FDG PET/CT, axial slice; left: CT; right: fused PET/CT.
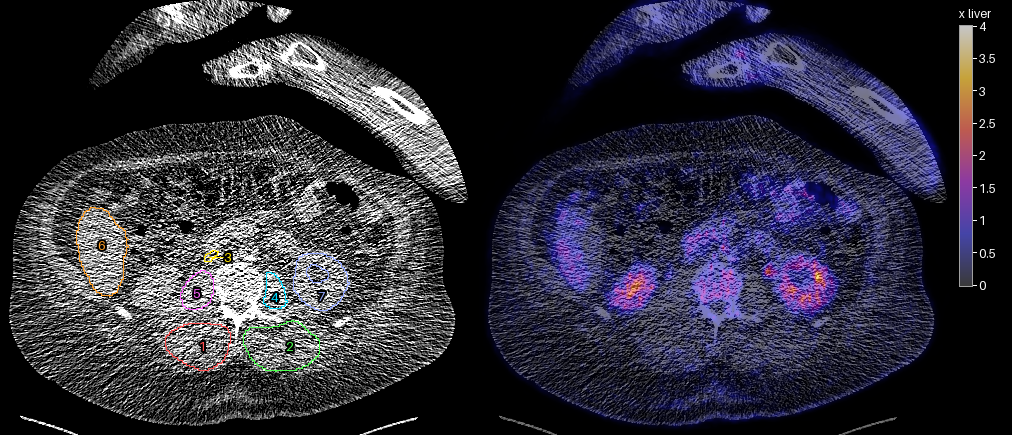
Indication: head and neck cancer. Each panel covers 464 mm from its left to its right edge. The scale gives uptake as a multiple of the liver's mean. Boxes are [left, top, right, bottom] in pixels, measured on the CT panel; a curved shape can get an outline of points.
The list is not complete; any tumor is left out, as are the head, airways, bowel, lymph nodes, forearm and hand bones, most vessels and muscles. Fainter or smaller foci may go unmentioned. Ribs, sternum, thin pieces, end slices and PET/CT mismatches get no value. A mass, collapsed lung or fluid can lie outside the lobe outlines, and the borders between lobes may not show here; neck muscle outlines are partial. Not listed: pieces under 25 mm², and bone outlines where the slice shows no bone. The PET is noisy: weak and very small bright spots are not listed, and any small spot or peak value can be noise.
Abdomen.
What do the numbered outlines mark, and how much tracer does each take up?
1: right deep back muscles, mean uptake 0.2 times the liver's
2: left deep back muscles, mean uptake 0.2 times the liver's
3: inferior vena cava
4: left psoas, mean uptake 0.2 times the liver's
5: right psoas, mean uptake 0.3 times the liver's
6: liver, mean uptake on this slice 0.7 times the whole liver's mean
7: left kidney, mean uptake 1.5 times the liver's
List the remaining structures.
Right kidney: [132, 265, 178, 309]; mean uptake 1.6 times the liver's
Aorta: [238, 243, 257, 261]; mean uptake 0.9 times the liver's
Vertebra: [214, 265, 281, 332]; mean uptake 1.1 times the liver's
Right rib: [120, 308, 128, 316]
Left rib: [336, 318, 347, 325]
Increased uptake in or close to the left kidney lies at [308, 286, 317, 293], [321, 295, 326, 301] and [335, 270, 345, 286]; brightest of these: peak uptake 3.4 times the liver's mean. On PET there is increased uptake at [148, 279, 164, 297], in or next to the right kidney (peak uptake 2.9 times the liver's mean).